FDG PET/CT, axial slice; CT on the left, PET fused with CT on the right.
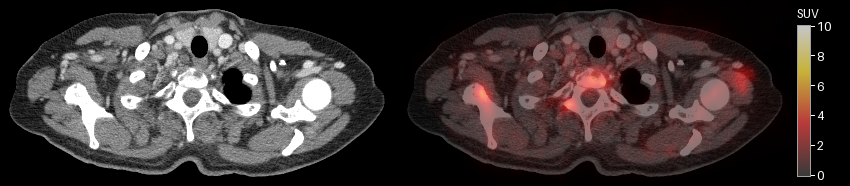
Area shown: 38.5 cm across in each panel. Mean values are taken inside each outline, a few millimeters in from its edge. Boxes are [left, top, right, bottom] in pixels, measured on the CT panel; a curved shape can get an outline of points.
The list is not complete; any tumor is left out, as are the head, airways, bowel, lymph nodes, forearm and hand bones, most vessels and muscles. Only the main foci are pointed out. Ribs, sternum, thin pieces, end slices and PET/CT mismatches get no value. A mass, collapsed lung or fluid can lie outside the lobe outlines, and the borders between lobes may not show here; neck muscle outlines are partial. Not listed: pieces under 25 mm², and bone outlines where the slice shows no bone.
Lower neck and top of the chest.
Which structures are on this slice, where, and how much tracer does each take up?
| Structure | Location | Uptake |
|---|---|---|
| upper lobe of the left lung | [224, 70, 249, 102] | - |
| left lobe of the thyroid | [202, 27, 221, 50] | - |
| right lobe of the thyroid | [175, 28, 194, 47] | - |
| left paraspinal muscles | [195, 113, 221, 139] | mean SUV 0.7 |
| right paraspinal muscles | [156, 113, 183, 139] | mean SUV 0.6 |
| left clavicle | [245, 42, 258, 60] | - |
| right clavicle | [135, 43, 149, 61] | - |
| left humerus | [299, 78, 331, 113] | mean SUV 1.4 |
| left scapula | outline 298,99 317,115 296,125 303,141 290,153 284,154 294,135 294,126 272,116 271,110 278,103 291,107 | mean SUV 1.0 |
| right scapula | outline 75,83 85,86 107,114 95,122 94,135 98,143 95,148 90,145 81,109 65,99 67,89 | mean SUV 2.2 |
| vertebrae (parts of two levels) | [177, 69, 207, 88] and outline 179,85 185,89 181,100 186,107 192,108 199,103 202,98 200,90 205,90 219,107 218,111 200,112 193,119 190,125 192,140 186,138 182,116 166,104 173,100 | mean SUV 2.8 |
| right ribs | [130, 71, 144, 81] and [146, 82, 174, 99] and [122, 96, 140, 109] | - |
| left ribs | [244, 74, 257, 84] and [210, 87, 231, 105] and [236, 103, 258, 115] | - |